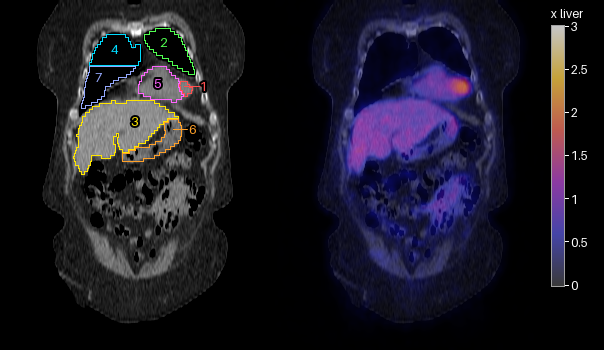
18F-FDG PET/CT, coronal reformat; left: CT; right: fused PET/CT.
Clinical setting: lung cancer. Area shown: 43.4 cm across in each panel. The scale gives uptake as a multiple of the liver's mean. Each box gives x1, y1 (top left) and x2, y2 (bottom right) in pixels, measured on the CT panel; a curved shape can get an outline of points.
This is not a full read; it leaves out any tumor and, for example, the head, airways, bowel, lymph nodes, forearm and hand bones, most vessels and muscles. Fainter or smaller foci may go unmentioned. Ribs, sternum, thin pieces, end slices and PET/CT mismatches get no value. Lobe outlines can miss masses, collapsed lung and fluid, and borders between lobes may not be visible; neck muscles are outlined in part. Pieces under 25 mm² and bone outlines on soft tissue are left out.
The plane lies in the front part of the trunk.
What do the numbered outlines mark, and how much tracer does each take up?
1: myocardium
2: left upper lobe, mean uptake 0.1 times the liver's
3: liver, mean uptake on this slice 1.0 times the whole liver's mean
4: right upper lobe, mean uptake 0.1 times the liver's
5: right ventricle, mean uptake 0.9 times the liver's
6: stomach, mean uptake 0.7 times the liver's
7: right middle lobe, mean uptake 0.2 times the liver's
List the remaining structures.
Right lower lobe: x1=79 y1=106 x2=82 y2=111
Sternum: x1=129 y1=22 x2=143 y2=36
Right ribs: x1=87 y1=53 x2=90 y2=61 and x1=83 y1=69 x2=86 y2=77 and x1=78 y1=87 x2=82 y2=96
Left ribs: x1=180 y1=31 x2=182 y2=36 and x1=188 y1=50 x2=192 y2=58 and x1=196 y1=72 x2=199 y2=80 and x1=201 y1=91 x2=206 y2=102